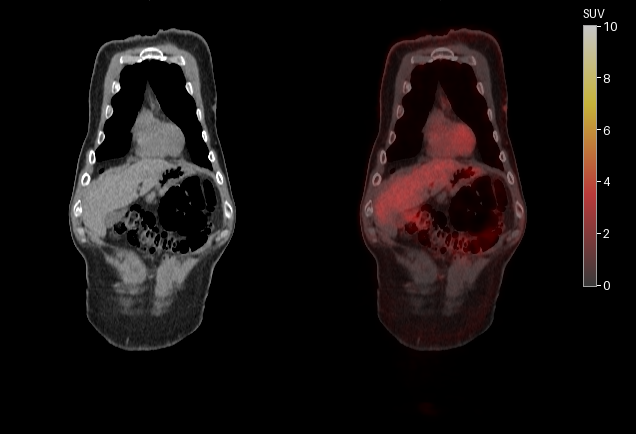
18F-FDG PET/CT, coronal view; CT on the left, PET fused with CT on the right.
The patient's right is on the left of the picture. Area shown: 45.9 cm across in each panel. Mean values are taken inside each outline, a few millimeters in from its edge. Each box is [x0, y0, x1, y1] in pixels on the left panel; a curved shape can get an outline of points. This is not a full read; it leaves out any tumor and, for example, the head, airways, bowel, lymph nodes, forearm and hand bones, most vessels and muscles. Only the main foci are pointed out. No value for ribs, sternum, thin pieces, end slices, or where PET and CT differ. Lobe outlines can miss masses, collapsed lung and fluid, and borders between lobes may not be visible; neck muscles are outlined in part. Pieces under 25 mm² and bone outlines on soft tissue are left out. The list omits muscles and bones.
The plane lies in the front part of the trunk.
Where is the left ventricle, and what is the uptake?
At [166, 128, 181, 152]; mean SUV 2.7.
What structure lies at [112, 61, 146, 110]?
Upper lobe of the right lung, mean SUV 0.3.
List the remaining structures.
Gallbladder: [104, 211, 121, 227]; mean SUV 2.0
Stomach with its contents: [155, 163, 190, 194] and [149, 195, 151, 198]; mean SUV 1.6
Liver: [82, 160, 170, 236]; mean SUV 2.2
Upper lobe of the left lung: [147, 61, 209, 166]; mean SUV 0.3
Middle lobe of the right lung: [96, 109, 137, 159]; mean SUV 0.3
Heart muscle: [160, 123, 185, 155]
Right ventricle: [133, 111, 167, 157]; mean SUV 1.6